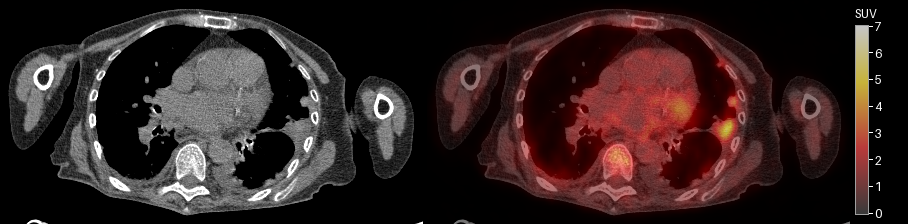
18F-FDG PET/CT, transverse slice; left: CT; right: fused PET/CT.
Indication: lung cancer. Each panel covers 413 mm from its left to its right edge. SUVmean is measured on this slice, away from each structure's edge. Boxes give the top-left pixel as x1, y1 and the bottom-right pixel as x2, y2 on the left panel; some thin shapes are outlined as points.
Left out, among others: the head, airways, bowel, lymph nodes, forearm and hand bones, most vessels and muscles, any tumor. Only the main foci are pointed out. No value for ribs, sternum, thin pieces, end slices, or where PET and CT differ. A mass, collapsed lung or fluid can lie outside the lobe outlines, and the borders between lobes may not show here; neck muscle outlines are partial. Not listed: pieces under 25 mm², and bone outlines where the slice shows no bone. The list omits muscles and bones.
Thoracic level.
Anatomy and uptake:
Lower lobe of the left lung: x1=240 y1=132 x2=292 y2=186
Lower lobe of the right lung: x1=104 y1=124 x2=165 y2=173; mean SUV 0.7
Middle lobe of the right lung: x1=97 y1=79 x2=166 y2=138; mean SUV 0.5
Upper lobe of the left lung: outline 246,29 260,30 271,36 287,53 287,65 304,80 305,86 299,94 295,111 283,119 282,135 272,131 280,114 265,58 231,35 231,32; mean SUV 0.6
Upper lobe of the right lung: x1=100 y1=26 x2=208 y2=91; mean SUV 0.5
Left atrium: x1=178 y1=93 x2=236 y2=129; mean SUV 1.9
Aorta: x1=197 y1=52 x2=228 y2=88 and x1=208 y1=139 x2=233 y2=163; mean SUV 1.7
Pulmonary artery: x1=232 y1=53 x2=262 y2=85; mean SUV 1.6
Focal uptake in the chest, left of the midline, at x1=289 y1=117 x2=307 y2=140: SUV up to 5.4 here.